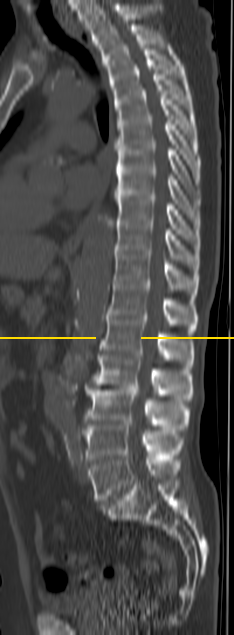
Sagittal CT along the spine; the yellow line, broken over the vertebra, marks the level of the next picture.
The slice is at L1.
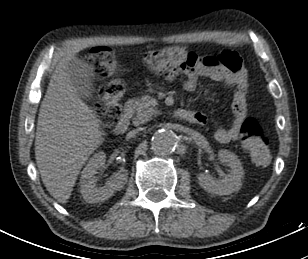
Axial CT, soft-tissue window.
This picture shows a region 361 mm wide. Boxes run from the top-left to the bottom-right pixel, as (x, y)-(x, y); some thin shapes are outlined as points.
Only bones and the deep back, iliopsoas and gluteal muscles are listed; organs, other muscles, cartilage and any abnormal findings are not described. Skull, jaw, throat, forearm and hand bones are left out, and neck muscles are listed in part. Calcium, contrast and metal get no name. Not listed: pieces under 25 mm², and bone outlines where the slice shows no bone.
L1 vertebra: (131, 158)-(193, 223). Left 8th rib at (270, 82)-(281, 97). The left 9th rib is at (278, 117)-(284, 128). Left 10th rib at (276, 159)-(283, 173). Left 11th rib at (248, 196)-(257, 206). The right 8th rib is at (30, 94)-(38, 101). The right 9th rib is at (25, 118)-(32, 131). Right 10th rib: (28, 164)-(35, 179). Right 11th rib: (54, 203)-(66, 214). The left deep back muscles are at (162, 209)-(227, 236). The right deep back muscles are at (88, 210)-(152, 236). Left psoas at (180, 172)-(187, 195). The right psoas is at (127, 184)-(134, 195).